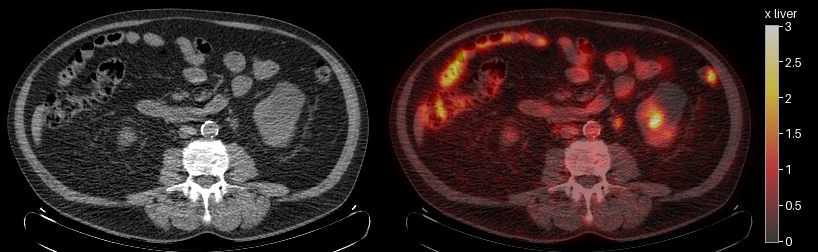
18F-FDG PET/CT, transverse slice; left: CT; right: fused PET/CT.
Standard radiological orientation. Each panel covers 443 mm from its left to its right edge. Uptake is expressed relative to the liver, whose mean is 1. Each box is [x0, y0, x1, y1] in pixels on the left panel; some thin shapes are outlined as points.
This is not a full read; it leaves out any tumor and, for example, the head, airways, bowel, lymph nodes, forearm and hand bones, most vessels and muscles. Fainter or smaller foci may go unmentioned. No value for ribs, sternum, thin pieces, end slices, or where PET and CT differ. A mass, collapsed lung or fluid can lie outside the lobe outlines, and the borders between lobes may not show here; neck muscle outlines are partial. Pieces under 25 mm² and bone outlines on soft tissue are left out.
The slice passes through the abdomen.
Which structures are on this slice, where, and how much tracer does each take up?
On this slice:
Left kidney: [254, 101, 299, 146]; mean uptake 1.2 times the liver's
Right kidney: [118, 126, 136, 146]
Liver: [31, 105, 43, 141]
Aorta: [201, 121, 218, 136]; mean uptake 1.0 times the liver's
Inferior vena cava: [178, 125, 195, 137]
Left deep back muscles: [212, 190, 265, 228]; mean uptake 0.3 times the liver's
Right deep back muscles: [148, 194, 202, 228]; mean uptake 0.3 times the liver's
Left psoas: [229, 144, 254, 181]; mean uptake 0.3 times the liver's
Right psoas: [162, 149, 180, 183]; mean uptake 0.3 times the liver's
Vertebra: outline 195,142 216,142 227,158 222,179 231,187 220,197 213,191 208,194 207,220 204,217 204,199 199,191 189,197 182,190 167,190 183,184 189,178 202,189 209,189 221,180 219,176 212,174 190,176 183,158 185,150; mean uptake 0.6 times the liver's
On PET there is increased uptake at [268, 114, 278, 126], in or next to the left kidney (peak above 3 times the liver's mean, the top of the scale).
There is increased uptake outside the named organs at [67, 63, 75, 78], [327, 73, 332, 80] and [77, 54, 81, 60] (highest among them: peak uptake 2.5 times the liver's mean).